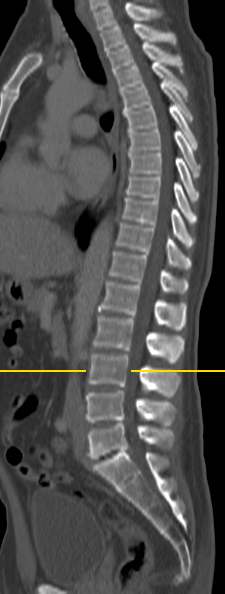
Sagittal CT along the spine; the yellow line, broken over the vertebra, marks the level of the next picture.
The line runs through the body of L3.
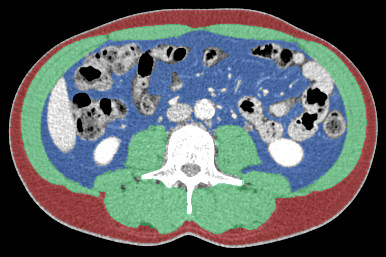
Transverse CT slice, soft-tissue window, with three tissues tinted.
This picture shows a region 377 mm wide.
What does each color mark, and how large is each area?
Red: subcutaneous fat, 126 cm²
Green: skeletal muscle, 199 cm²
Blue: visceral fat, 161 cm²